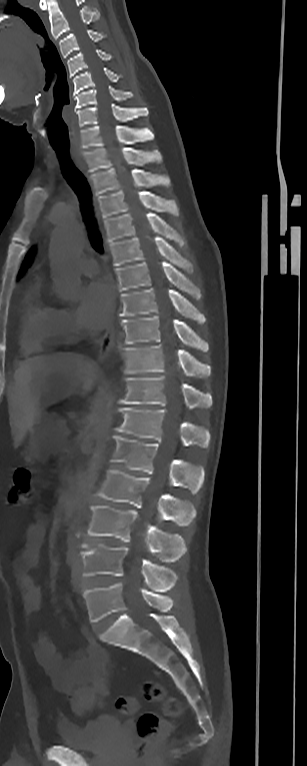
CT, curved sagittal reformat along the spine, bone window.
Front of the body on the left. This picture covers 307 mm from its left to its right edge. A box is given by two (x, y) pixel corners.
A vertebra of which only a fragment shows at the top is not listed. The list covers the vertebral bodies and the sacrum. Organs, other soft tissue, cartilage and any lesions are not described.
C2: (48, 0)-(69, 35) (cut by the top edge). C3: (60, 33)-(77, 51). The C4 vertebra is at (68, 54)-(83, 70). The C5 vertebra is at (74, 72)-(91, 87). C6: (76, 90)-(95, 103). C7: (78, 106)-(97, 121). The T1 vertebra is at (81, 126)-(101, 143). T2 at (85, 146)-(110, 167). T3 at (93, 168)-(117, 191). The T4 vertebra is at (101, 192)-(126, 214). T5 at (105, 214)-(134, 237). T6 at (111, 238)-(142, 262). T7: (117, 264)-(149, 287). T8: (123, 288)-(156, 313). T9 at (123, 316)-(159, 341). The T10 vertebra is at (126, 344)-(162, 371). The T11 vertebra is at (127, 376)-(164, 401). The T12 vertebra is at (121, 408)-(164, 437). The L1 vertebra is at (114, 438)-(156, 469). L2: (101, 468)-(148, 503). L3 at (90, 504)-(136, 538). The L4 vertebra is at (83, 544)-(126, 575). L5: (84, 582)-(123, 619). Sacrum and coccyx: (99, 612)-(214, 751).